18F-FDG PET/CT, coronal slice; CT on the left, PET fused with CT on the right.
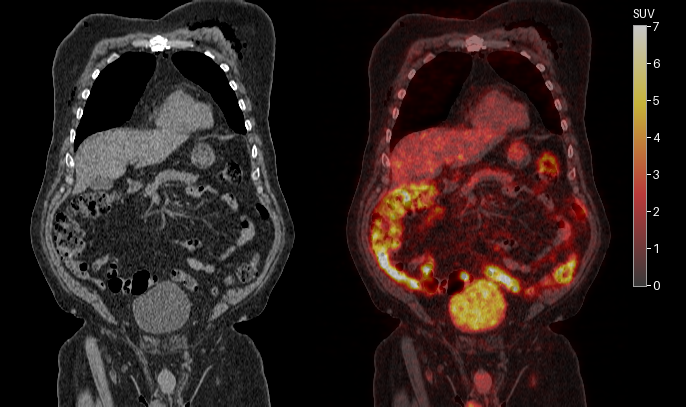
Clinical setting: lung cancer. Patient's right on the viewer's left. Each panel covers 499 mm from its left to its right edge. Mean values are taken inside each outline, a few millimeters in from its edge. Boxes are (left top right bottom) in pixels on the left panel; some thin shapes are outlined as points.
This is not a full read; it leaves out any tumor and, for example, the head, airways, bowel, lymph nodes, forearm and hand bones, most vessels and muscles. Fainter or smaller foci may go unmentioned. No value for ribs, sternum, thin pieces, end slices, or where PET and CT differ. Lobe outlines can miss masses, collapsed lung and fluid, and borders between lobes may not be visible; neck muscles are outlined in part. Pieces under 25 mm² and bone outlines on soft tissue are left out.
The plane lies in the middle of the trunk.
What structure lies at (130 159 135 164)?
Portal and splenic vein.
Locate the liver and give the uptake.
At (72 129 187 194); SUVmean 2.0.
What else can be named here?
Pancreas: outline 167,169 196,174 196,179 191,183 185,183 178,179 177,181 175,179 167,179 160,183 151,194 144,196 143,189 147,184 151,184 158,173; SUVmean 1.6, below the liver
Left ventricle: (194 107 210 125); SUVmean 1.4, below the liver
Right upper lobe: (90 53 154 95); SUVmean 0.3, well below the liver
Myocardium: (183 101 213 130); SUVmean 1.2, below the liver
Left upper lobe: outline 177,53 203,54 221,69 234,94 243,118 245,132 233,130 210,92 199,83 193,82 187,76 183,76 172,61 172,56; SUVmean 0.3, well below the liver
Right middle lobe: (74 94 140 147); SUVmean 0.3, well below the liver
Stomach: (190 143 215 168); SUVmean 1.7, similar to the liver
Left ribs: (204 53 213 59) and (220 64 228 70) and (229 81 235 89) and (238 99 243 110) and (244 120 250 130) and (252 146 256 157) and (252 167 258 177)
Right ventricle: (153 88 195 132); SUVmean 1.3, below the liver
Gallbladder: (89 174 112 188)
Right ribs: (108 54 118 63) and (93 69 98 78) and (82 90 89 98) and (77 109 81 119) and (70 129 74 142) and (65 154 73 164)
Sternum: (149 36 168 52)
Urinary bladder: (134 281 187 331); peak SUV 6.5 in this picture
A focus of increased uptake lies in the lower chest or upper abdomen, left of the midline, at (233 158 237 162); peak SUV 4.3 in this picture.
There is increased uptake outside the named organs at (56 240 102 288), (238 261 258 282), (105 264 115 277) and (55 229 65 241) (brightest of these: peak above SUV 7, the top of the scale). Uptake is also increased at (68 184 117 220) and (168 266 203 292) (brightest of these: peak above SUV 7, the top of the scale).